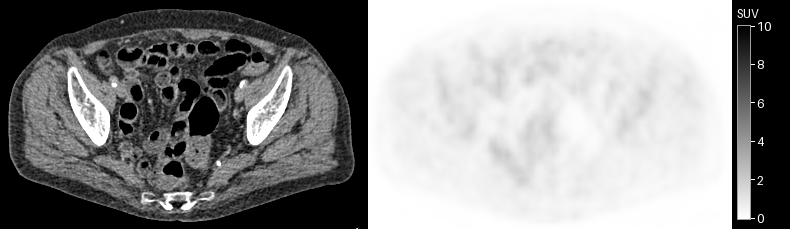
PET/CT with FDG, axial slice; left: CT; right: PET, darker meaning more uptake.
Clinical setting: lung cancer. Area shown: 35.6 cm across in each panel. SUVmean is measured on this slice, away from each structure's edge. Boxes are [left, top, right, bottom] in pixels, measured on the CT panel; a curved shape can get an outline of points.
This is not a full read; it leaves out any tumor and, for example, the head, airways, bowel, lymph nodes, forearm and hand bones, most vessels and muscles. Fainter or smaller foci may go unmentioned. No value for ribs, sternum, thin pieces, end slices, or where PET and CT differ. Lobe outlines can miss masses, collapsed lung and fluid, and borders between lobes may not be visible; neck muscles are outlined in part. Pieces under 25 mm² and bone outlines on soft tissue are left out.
Pelvic level.
The left external iliac artery is at [240, 80, 247, 87]. Right external iliac artery: [109, 76, 118, 85]. Left external iliac vein at [234, 88, 244, 101]. Right external iliac vein: [116, 83, 127, 96]. The left gluteus maximus is at outline 323,142 329,142 333,151 332,164 324,170 265,185 241,198 226,198 226,191 254,169 309,153, SUVmean about 0.5. Right gluteus maximus, outline 28,128 52,149 101,169 124,183 136,194 138,204 123,201 104,190 48,172 34,164 25,150, SUVmean about 0.5. The left gluteus medius is at outline 310,71 318,71 324,77 332,96 332,121 327,138 316,147 266,159 266,149 310,115, SUVmean about 0.8. Right gluteus medius outline 36,71 44,72 48,110 82,153 45,141 29,124 26,85: SUVmean about 0.7. Left gluteus minimus outline 302,69 309,71 304,110 285,132 273,136 273,129 290,107 294,83: SUVmean about 0.7. Right gluteus minimus, outline 56,66 61,69 65,101 81,125 84,138 63,124 49,99 49,77, SUVmean about 0.7. Left iliopsoas, outline 285,54 289,54 289,62 269,90 255,104 246,104 243,99 245,86 264,76, SUVmean about 0.8. Right iliopsoas outline 69,54 112,88 110,107 105,107 92,95 77,69 69,64: SUVmean about 0.8. Left ilium [247, 67, 292, 144]: SUVmean about 1.3. Right ilium [68, 67, 108, 146]: SUVmean about 1.2. Sacrum, [141, 193, 196, 209] and [198, 193, 212, 199], SUVmean about 0.5.